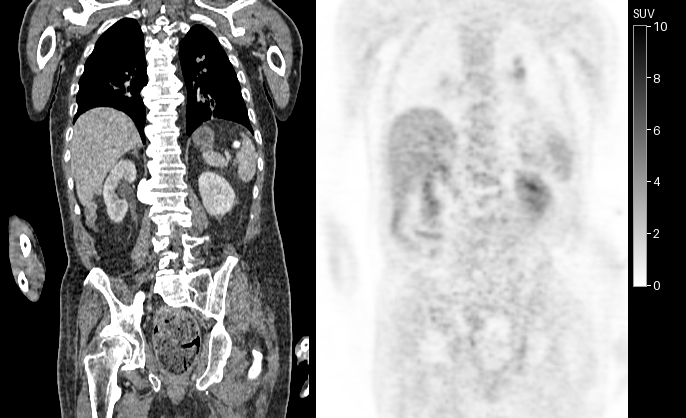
PET/CT with FDG, coronal reformat; CT on the left, PET in inverted gray scale on the right.
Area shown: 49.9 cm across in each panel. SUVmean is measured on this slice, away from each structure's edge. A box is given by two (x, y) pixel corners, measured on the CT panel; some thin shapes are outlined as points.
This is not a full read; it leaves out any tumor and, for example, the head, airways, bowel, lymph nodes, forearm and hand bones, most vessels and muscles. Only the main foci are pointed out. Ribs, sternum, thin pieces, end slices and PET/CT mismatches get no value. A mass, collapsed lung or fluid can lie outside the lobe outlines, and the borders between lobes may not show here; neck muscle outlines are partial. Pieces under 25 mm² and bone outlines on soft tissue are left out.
The plane lies in the middle of the trunk.
Right adrenal: (131, 148)-(138, 158). Left kidney, (197, 171)-(234, 216), mean SUV 4.0, above the liver. Right kidney, (102, 159)-(135, 222), mean SUV 3.8, above the liver. Liver, (70, 107)-(142, 205), mean SUV 2.8. Lower lobe of the left lung (179, 45)-(252, 134): mean SUV 0.7, well below the liver. The lower lobe of the right lung is at (73, 49)-(146, 141), mean SUV 0.7, well below the liver. Upper lobe of the left lung (180, 26)-(218, 55): mean SUV 0.7, well below the liver. Upper lobe of the right lung, (83, 19)-(142, 72), mean SUV 0.6, well below the liver. Spleen (235, 133)-(256, 181) and (202, 150)-(225, 166): mean SUV 2.5, similar to the liver. The stomach with its contents is at (192, 127)-(213, 147), mean SUV 1.3, below the liver. Portal or splenic vein: (225, 152)-(229, 160). Left paraspinal muscles (166, 0)-(182, 21): mean SUV 1.1. The right paraspinal muscles are at (141, 0)-(159, 21), mean SUV 1.1. Left gluteus maximus, (265, 328)-(276, 381) and (258, 399)-(263, 411), mean SUV 1.0. Left gluteus medius, (228, 266)-(264, 336), mean SUV 1.0. Right gluteus medius (77, 285)-(97, 355): mean SUV 1.3. The right gluteus minimus is at outline (99, 294) (106, 298) (111, 307) (111, 321) (103, 328) (92, 348) (86, 350) (102, 314) (98, 301), mean SUV 1.7. Left psoas muscle, (188, 189)-(206, 228), mean SUV 1.6. Right psoas muscle, (133, 210)-(151, 273), mean SUV 1.5. Right iliopsoas muscle, (110, 276)-(134, 301), mean SUV 1.4. Left pelvic bone outline (227, 257) (236, 257) (237, 259) (227, 279) (223, 302) (224, 310) (221, 319) (221, 325) (229, 337) (229, 355) (221, 369) (220, 380) (213, 381) (200, 391) (196, 387) (197, 377) (203, 375) (207, 368) (209, 339) (214, 326) (218, 323) (213, 316) (206, 316) (205, 313) (214, 284) (214, 274) (222, 267): mean SUV 1.3. Right iliac bone and acetabulum, outline (92, 268) (100, 268) (102, 270) (109, 279) (109, 288) (126, 306) (130, 306) (135, 296) (137, 296) (142, 309) (139, 322) (144, 354) (142, 368) (140, 366) (135, 368) (127, 366) (134, 351) (130, 344) (129, 346) (121, 338) (112, 338) (111, 336) (107, 338) (103, 335) (104, 328) (109, 326) (112, 321) (112, 307) (103, 292) (96, 288) (89, 278) (84, 282), mean SUV 1.6. Right ischiopubic ramus and ischium (148, 373)-(159, 391): mean SUV 1.3. Sacrum (154, 268)-(212, 314) and (139, 292)-(143, 303): mean SUV 1.6. Left femur at (248, 351)-(261, 380). Right femur, (84, 336)-(131, 417), mean SUV 1.2. The left humerus is at (267, 45)-(284, 76), mean SUV 1.1. Right humerus (37, 26)-(54, 68): mean SUV 1.1. Left scapula, outline (195, 0) (199, 0) (205, 6) (215, 7) (216, 9) (231, 6) (236, 0) (254, 1) (250, 5) (242, 6) (233, 11) (231, 15) (233, 25) (243, 28) (242, 35) (233, 36) (230, 22) (223, 14) (212, 8) (197, 5), mean SUV 1.1. Right scapula outline (78, 0) (95, 0) (99, 4) (112, 4) (118, 0) (130, 1) (128, 5) (110, 5) (93, 10) (86, 23) (81, 25) (80, 23) (72, 23) (63, 14) (67, 7) (70, 7) (76, 13) (82, 11) (82, 6): mean SUV 1.1. The vertebrae (parts of 16 levels) are at (160, 6)-(164, 12) and (143, 9)-(146, 16) and (155, 17)-(168, 23) and (163, 22)-(182, 33) and (147, 24)-(159, 33) and (149, 37)-(170, 55) and (147, 56)-(173, 70) and (147, 69)-(178, 85) and (143, 84)-(182, 98) and (144, 99)-(179, 117) and (148, 116)-(177, 134) and (149, 131)-(178, 151) and (150, 150)-(184, 171) and (148, 169)-(185, 188) and (147, 191)-(187, 211) and (152, 214)-(190, 233) and (182, 234)-(208, 246) and (159, 238)-(168, 248) and (183, 247)-(203, 265) and (171, 255)-(176, 258) and (158, 257)-(168, 267) and (165, 270)-(172, 273) and (157, 272)-(162, 275), mean SUV 2.1. Right ribs at (126, 11)-(139, 18) and outline (112, 19) (118, 20) (112, 23) (104, 31) (97, 33) (104, 22) (111, 21) and (141, 24)-(146, 31) and (145, 36)-(150, 46) and (84, 45)-(93, 55) and (76, 66)-(83, 74) and (71, 84)-(78, 95) and (70, 103)-(76, 115) and (66, 127)-(71, 140) and (65, 150)-(69, 160) and (68, 178)-(72, 188) and (75, 204)-(79, 213). Left ribs at (190, 15)-(213, 25) and (181, 24)-(189, 33) and (218, 37)-(229, 48) and (171, 37)-(176, 46) and (229, 56)-(237, 66) and (237, 71)-(243, 81) and (241, 90)-(248, 100) and (247, 109)-(254, 123) and (255, 131)-(260, 143) and (258, 157)-(262, 170) and (253, 186)-(257, 196).
Increased uptake in or close to the left kidney lies at (203, 178)-(226, 211); SUV up to 7.0 here. Increased uptake in or close to the right kidney lies at (107, 182)-(120, 207), (115, 212)-(120, 215) and (122, 165)-(129, 171); highest among them: SUV up to 5.5 here.